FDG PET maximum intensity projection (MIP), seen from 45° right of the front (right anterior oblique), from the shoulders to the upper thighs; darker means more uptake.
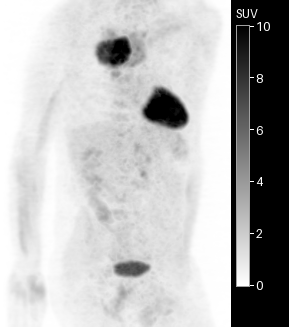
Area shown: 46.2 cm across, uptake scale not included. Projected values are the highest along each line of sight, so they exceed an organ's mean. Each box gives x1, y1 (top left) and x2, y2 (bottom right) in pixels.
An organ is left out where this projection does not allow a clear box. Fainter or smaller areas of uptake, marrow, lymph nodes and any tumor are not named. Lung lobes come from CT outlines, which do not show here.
Visible uptake, head to foot:
- Heart: x1=121 y1=73 x2=191 y2=132; peak above SUV 10, the top of the scale
- Left kidney: x1=126 y1=134 x2=161 y2=186; peak SUV 4.2 in this picture
- Right kidney: x1=73 y1=139 x2=114 y2=192; peak SUV 3.4 in this picture
- Urinary bladder: x1=110 y1=256 x2=153 y2=281; peak SUV 7.3 in this picture
Increased uptake in the chest, right of the midline covers x1=93 y1=28 x2=147 y2=80 (peak above SUV 10, the top of the scale).